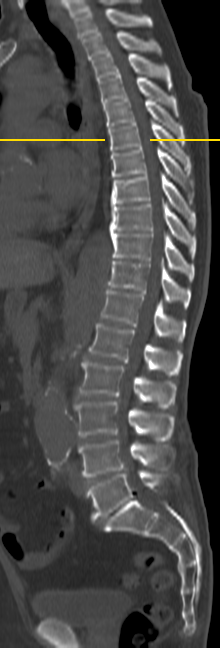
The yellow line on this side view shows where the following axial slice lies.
Level: T6.
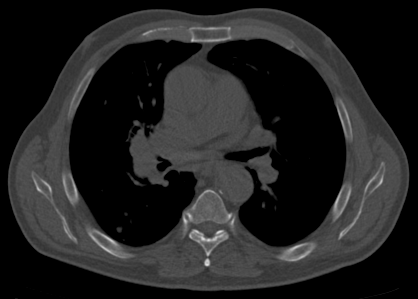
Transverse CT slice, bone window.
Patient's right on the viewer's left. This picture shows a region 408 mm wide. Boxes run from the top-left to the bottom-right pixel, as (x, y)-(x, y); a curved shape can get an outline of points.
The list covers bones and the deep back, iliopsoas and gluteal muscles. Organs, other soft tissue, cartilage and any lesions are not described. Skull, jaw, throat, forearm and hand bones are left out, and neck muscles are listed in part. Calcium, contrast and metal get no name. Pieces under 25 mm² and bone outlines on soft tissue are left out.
[{"structure": "part of T5", "location": "(203, 259)-(209, 266)"}, {"structure": "T6 vertebra", "location": "(188, 190)-(229, 223) and (188, 232)-(229, 255)"}, {"structure": "left 3rd rib", "location": "(286, 41)-(305, 56)"}, {"structure": "left 4th rib", "location": "(336, 99)-(352, 141)"}, {"structure": "left 5th rib", "location": "(333, 184)-(349, 221)"}, {"structure": "left 6th rib", "location": "(276, 242)-(314, 260)"}, {"structure": "left 7th rib", "location": "(227, 216)-(236, 234)"}, {"structure": "right 4th rib", "location": "outline (90, 70) (94, 70) (88, 86) (84, 90) (72, 117) (69, 118) (70, 104) (75, 97) (76, 90)"}, {"structure": "right 5th rib", "location": "(62, 173)-(77, 206)"}, {"structure": "right 6th rib", "location": "outline (87, 228) (112, 239) (125, 253) (134, 255) (118, 257) (110, 254) (93, 240)"}, {"structure": "right 7th rib", "location": "(179, 213)-(189, 237)"}, {"structure": "sternum", "location": "(187, 26)-(233, 41)"}, {"structure": "left scapula", "location": "outline (382, 163) (385, 170) (381, 184) (367, 196) (358, 218) (340, 237) (341, 231) (357, 214) (365, 187)"}, {"structure": "right scapula", "location": "outline (33, 172) (50, 186) (53, 203) (63, 216) (75, 240) (65, 232) (54, 206) (37, 190) (32, 178)"}, {"structure": "left deep back muscles", "location": "(213, 244)-(255, 270)"}, {"structure": "right deep back muscles", "location": "(161, 244)-(201, 269)"}]